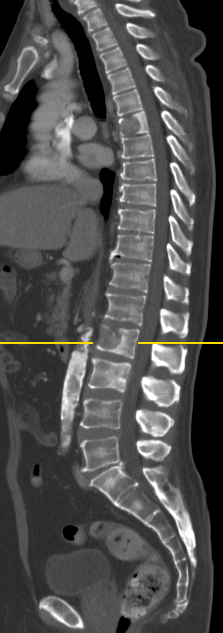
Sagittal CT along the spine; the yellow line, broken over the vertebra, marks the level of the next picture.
The line crosses the L2 vertebral body.
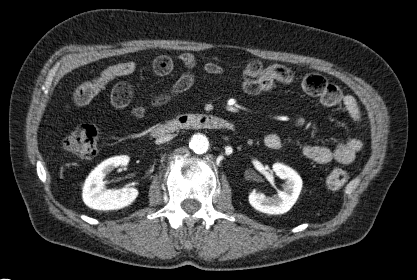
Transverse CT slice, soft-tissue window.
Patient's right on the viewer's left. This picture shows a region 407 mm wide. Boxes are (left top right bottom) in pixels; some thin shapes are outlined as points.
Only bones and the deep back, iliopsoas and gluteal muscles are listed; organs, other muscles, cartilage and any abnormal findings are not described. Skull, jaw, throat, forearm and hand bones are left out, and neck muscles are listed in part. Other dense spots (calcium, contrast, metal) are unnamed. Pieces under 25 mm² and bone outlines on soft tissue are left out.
The L2 vertebra is at (147 158 234 226). Left 12th rib: (294 224 306 231). The right 11th rib is at (36 161 45 180). Right 12th rib at (81 215 97 223). The left deep back muscles are at (195 221 271 257). The right deep back muscles are at (103 221 183 256). Left psoas at (217 176 231 208). Right psoas at (149 176 162 203).